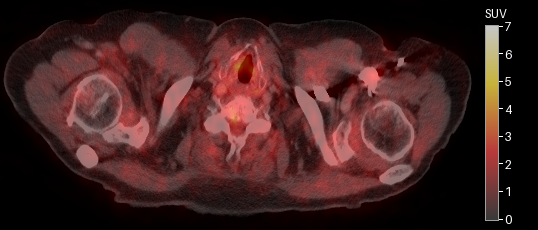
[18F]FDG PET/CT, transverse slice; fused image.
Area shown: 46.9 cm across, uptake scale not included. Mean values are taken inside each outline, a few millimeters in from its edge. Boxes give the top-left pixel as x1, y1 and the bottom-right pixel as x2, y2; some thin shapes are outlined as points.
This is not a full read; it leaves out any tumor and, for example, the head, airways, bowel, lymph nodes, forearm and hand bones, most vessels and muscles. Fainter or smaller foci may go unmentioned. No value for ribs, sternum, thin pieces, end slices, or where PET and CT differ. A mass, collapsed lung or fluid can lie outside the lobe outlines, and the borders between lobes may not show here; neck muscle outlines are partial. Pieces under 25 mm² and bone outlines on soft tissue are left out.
The slice passes through the lower neck.
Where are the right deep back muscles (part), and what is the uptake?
At x1=194 y1=137 x2=222 y2=167; SUVmean about 1.6.
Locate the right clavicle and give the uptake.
Outline 188,76 193,78 191,88 183,94 169,129 161,138 155,139 153,133 158,127 168,90; SUVmean about 1.1.
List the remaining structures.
Right humerus: x1=67 y1=74 x2=122 y2=135; SUVmean about 0.8
Left deep back muscles (part): x1=243 y1=140 x2=270 y2=173; SUVmean about 1.5
Left humerus: x1=360 y1=100 x2=413 y2=162; SUVmean about 0.8
Left clavicle: outline 295,87 303,90 315,103 326,141 340,167 325,160; SUVmean about 1.3
Right scapula: x1=99 y1=117 x2=148 y2=148 and x1=77 y1=144 x2=97 y2=167; SUVmean about 1.2
Cervical vertebrae (parts of two levels): outline 214,97 219,98 221,104 230,103 235,97 247,98 257,109 256,116 250,120 220,117 228,124 228,133 232,137 245,137 239,157 234,151 226,159 232,145 228,133 206,128 221,122 217,116 221,107 215,103 and x1=249 y1=106 x2=270 y2=131 and x1=208 y1=107 x2=216 y2=113 and x1=204 y1=115 x2=220 y2=126 and x1=246 y1=121 x2=267 y2=131; SUVmean about 2.5
Left scapula: x1=331 y1=123 x2=363 y2=166 and x1=380 y1=163 x2=411 y2=184; SUVmean about 1.2